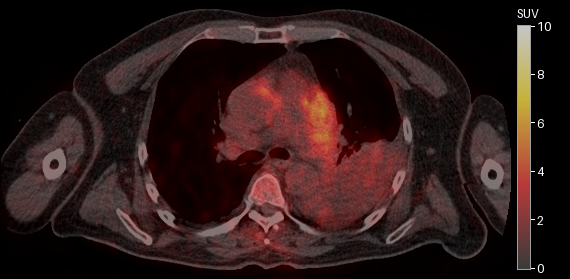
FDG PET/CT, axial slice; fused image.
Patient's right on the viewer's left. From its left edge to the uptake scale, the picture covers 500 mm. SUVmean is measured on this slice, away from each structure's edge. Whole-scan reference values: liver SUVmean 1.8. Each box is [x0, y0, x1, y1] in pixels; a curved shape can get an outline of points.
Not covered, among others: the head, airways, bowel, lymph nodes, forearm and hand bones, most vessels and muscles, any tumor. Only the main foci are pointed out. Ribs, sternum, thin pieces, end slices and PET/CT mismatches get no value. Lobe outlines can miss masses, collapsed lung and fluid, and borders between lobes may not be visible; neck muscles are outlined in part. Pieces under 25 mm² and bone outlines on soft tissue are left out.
The slice passes through the chest.
Right lower lobe [152, 168, 249, 224]: SUVmean about 0.5, well below the liver. Left upper lobe, [300, 38, 400, 151], SUVmean about 0.3, well below the liver. Right upper lobe, [147, 40, 283, 182] and [161, 178, 168, 184], SUVmean about 0.4, well below the liver. Aorta, [229, 84, 265, 117] and [286, 163, 317, 195], SUVmean about 1.6, similar to the liver. Pulmonary artery, outline 286,88 290,89 290,102 296,109 297,121 319,134 325,142 327,154 322,162 309,159 288,134 253,147 248,145 249,138 274,125 275,109, SUVmean about 2.0, similar to the liver. The left deep back muscles are at [274, 229, 308, 248], SUVmean about 0.9. The right deep back muscles are at [221, 226, 260, 248], SUVmean about 1.2. The left humerus is at [481, 159, 503, 189], SUVmean about 0.4. The right humerus is at [43, 149, 65, 178], SUVmean about 0.6. The left scapula is at [386, 220, 411, 242]. Right scapula at outline 118,209 138,229 151,238 149,243 136,237 126,227 118,215. Sternum: [253, 26, 287, 42]. The vertebra is at [249, 174, 283, 206] and [249, 213, 283, 230], SUVmean about 2.4. Right ribs at [181, 29, 211, 50] and [138, 143, 146, 165] and [147, 185, 157, 202] and outline 246,200 249,208 234,226 215,234 203,234 204,231 221,226 241,214 246,207 and [158, 211, 174, 227]. The left ribs are at [332, 31, 350, 39] and [403, 118, 411, 142] and [392, 171, 404, 193] and [360, 209, 384, 231] and [293, 219, 317, 233].
Increased uptake in the chest, left of the midline, next to the pulmonary artery covers [303, 86, 339, 171] (peak SUV 6.0 in this picture). A focus of increased uptake lies in the chest, near the midline, next to the aorta and the pulmonary artery, at [256, 80, 277, 105]; peak SUV 4.6 in this picture. There is a focus of increased uptake in the chest, near the midline, next to the pulmonary artery and the aorta (peak SUV 3.2 in this picture), at [266, 110, 270, 120]. A focus of increased uptake lies in the chest, left of the midline, at [371, 150, 380, 168]; peak SUV 2.8 in this picture.